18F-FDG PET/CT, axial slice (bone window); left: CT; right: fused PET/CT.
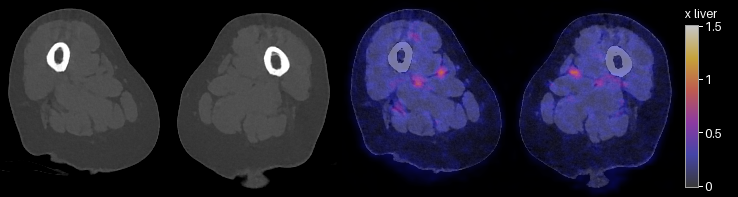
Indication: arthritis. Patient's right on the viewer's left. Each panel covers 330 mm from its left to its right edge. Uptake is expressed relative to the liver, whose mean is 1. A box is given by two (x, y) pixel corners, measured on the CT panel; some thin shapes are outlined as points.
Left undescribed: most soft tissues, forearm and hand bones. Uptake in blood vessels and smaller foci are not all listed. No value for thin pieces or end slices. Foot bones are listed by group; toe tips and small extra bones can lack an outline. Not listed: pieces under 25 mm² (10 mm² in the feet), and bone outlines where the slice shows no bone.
The slice passes through the thighs.
Left femur (264, 44)-(290, 76): about 0.1 x liver. The right femur is at (46, 40)-(71, 71), about 0.2 x liver.